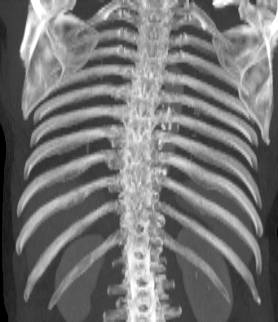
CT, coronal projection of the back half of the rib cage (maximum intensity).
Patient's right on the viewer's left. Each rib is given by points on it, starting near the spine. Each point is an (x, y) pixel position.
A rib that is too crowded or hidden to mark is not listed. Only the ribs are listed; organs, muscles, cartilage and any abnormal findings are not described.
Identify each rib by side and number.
Right rib 1: (128, 4) (106, 8)
Left rib 1: (185, 9) (205, 16)
Right rib 2: (126, 16) (104, 22)
Left rib 2: (183, 20)
Right rib 3: (123, 34) (103, 36)
Left rib 3: (182, 40) (202, 45)
Right rib 4: (122, 51) (101, 53)
Left rib 4: (180, 56) (200, 64) (219, 73)
Right rib 5: (120, 69) (98, 71) (77, 76)
Left rib 5: (177, 78) (196, 84) (215, 93)
Right rib 6: (116, 91) (95, 90) (73, 96)
Left rib 6: (173, 96) (193, 102) (212, 111)
Right rib 7: (112, 110) (91, 113) (69, 119)
Left rib 7: (169, 117) (190, 123) (210, 131)
Right rib 8: (109, 132) (88, 135) (66, 143)
Left rib 8: (167, 138) (187, 144) (207, 154)
Right rib 9: (107, 157) (86, 162) (65, 173)
Left rib 9: (166, 158) (186, 166) (207, 179)
Right rib 10: (107, 181) (87, 189) (67, 201)
Left rib 10: (166, 182) (187, 195) (209, 207)
Right rib 11: (109, 207) (89, 219) (69, 234)
Left rib 11: (168, 210) (189, 224) (211, 238)
Right rib 12: (111, 242) (91, 259) (71, 276)
Left rib 12: (169, 242) (191, 256) (213, 278)